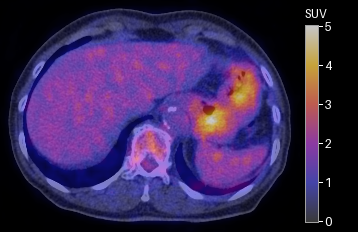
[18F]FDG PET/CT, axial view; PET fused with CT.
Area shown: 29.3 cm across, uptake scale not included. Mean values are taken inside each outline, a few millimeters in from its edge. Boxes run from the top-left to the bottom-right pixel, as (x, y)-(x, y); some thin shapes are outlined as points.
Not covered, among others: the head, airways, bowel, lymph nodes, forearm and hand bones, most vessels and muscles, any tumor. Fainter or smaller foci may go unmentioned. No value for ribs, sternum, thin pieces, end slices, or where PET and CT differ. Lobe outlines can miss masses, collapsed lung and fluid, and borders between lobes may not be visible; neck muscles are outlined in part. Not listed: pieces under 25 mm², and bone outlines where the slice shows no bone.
Lower chest and upper abdomen.
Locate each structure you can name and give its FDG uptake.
Structures:
- Liver: (27, 41)-(212, 166); mean SUV 1.8
- Lower lobe of the left lung: outline (179, 147) (180, 147) (180, 152) (181, 153) (181, 160) (183, 161) (184, 166) (186, 167) (186, 169) (189, 171) (190, 175) (192, 176) (192, 177) (195, 179) (196, 181) (200, 182) (200, 183) (203, 185) (204, 187) (218, 188) (219, 190) (229, 190) (230, 188) (240, 187) (242, 184) (244, 184) (243, 186) (241, 187) (236, 187) (235, 189) (233, 189) (232, 190) (227, 190) (226, 192) (224, 192) (223, 194) (205, 194) (204, 192) (201, 192) (200, 190) (194, 189) (193, 187) (191, 187) (190, 185) (188, 184) (183, 178) (182, 178) (181, 173) (179, 172) (179, 170) (178, 169) (178, 165) (176, 164) (176, 153) (178, 152)
- Lower lobe of the right lung: outline (127, 130) (120, 166) (109, 177) (87, 186) (68, 186) (45, 175) (28, 152) (25, 141) (26, 133) (30, 149) (51, 167) (62, 171) (84, 171) (106, 161) and (39, 42)-(78, 75); mean SUV 0.8, below the liver
- Middle lobe of the right lung: (76, 38)-(89, 43)
- Spleen: (194, 141)-(267, 184); mean SUV 2.0, similar to the liver
- Stomach with its contents: (179, 62)-(261, 143); mean SUV 3.0; in or next to it: peak above the display maximum of SUV 5
- Aorta: (162, 107)-(189, 133); mean SUV 1.4, below the liver
- IVC: (127, 105)-(144, 118)
- Left paraspinal muscles: (151, 181)-(200, 212); mean SUV 0.7
- Right paraspinal muscles: (88, 181)-(141, 207); mean SUV 0.7
- Vertebrae (parts of two levels): (122, 124)-(170, 183) and (142, 187)-(147, 200); mean SUV 2.2
- Right ribs: (33, 62)-(44, 77) and (19, 96)-(26, 110) and (19, 131)-(26, 157) and (91, 157)-(130, 189) and (47, 178)-(67, 190)
- Left ribs: (261, 65)-(272, 84) and (273, 105)-(278, 121) and (270, 139)-(278, 164) and (178, 182)-(203, 198) and (231, 185)-(252, 198)